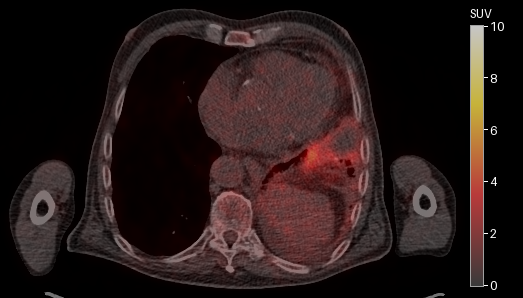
PET/CT with FDG, transverse slice; PET fused with CT.
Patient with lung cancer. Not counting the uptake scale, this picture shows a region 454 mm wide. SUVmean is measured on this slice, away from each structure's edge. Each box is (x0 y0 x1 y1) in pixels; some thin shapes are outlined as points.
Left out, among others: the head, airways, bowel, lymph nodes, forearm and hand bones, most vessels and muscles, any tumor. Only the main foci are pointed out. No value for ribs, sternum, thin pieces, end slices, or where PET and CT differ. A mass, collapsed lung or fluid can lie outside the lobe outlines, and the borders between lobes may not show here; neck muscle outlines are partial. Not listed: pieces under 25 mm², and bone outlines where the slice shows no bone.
Lower chest and upper abdomen.
| Structure | Location | Uptake |
|---|---|---|
| left lower lobe | (273 236 286 250) and (276 157 295 170) and (263 174 270 192) | - |
| right lower lobe | (112 134 220 255) | SUVmean 0.2 |
| right middle lobe | (113 36 236 150) | SUVmean 0.2 |
| spleen | (272 183 333 246) | SUVmean 1.3 |
| myocardium | outline 306,63 320,65 331,73 336,82 336,98 328,121 314,138 300,144 287,144 287,139 308,130 320,115 326,102 326,82 320,73 309,70 298,76 280,98 270,101 266,99 266,93 287,73 | SUVmean 0.7 |
| left atrium | (237 120 285 149) | SUVmean 0.8 |
| right atrium | (197 68 242 138) | SUVmean 0.9 |
| left ventricle | (260 71 326 139) | SUVmean 0.8 |
| right ventricle | (235 50 305 92) | SUVmean 0.8 |
| aorta | (210 156 243 186) | SUVmean 0.9 |
| left deep back muscles | (235 254 274 275) | SUVmean 0.5 |
| right deep back muscles | (187 253 223 269) | SUVmean 0.6 |
| left humerus | (413 184 435 216) | SUVmean 0.2 |
| right humerus | (30 189 54 224) | SUVmean 0.2 |
| sternum | (222 31 253 46) | - |
| vertebrae (parts of three levels) | (210 191 259 259) and (213 247 237 263) and (226 265 232 272) | SUVmean 1.3 |
| right ribs | (115 92 124 119) and (104 134 111 157) and (103 166 110 188) and (106 198 113 220) and outline 207,226 211,227 212,233 201,250 179,260 166,260 189,248 198,240 and (115 235 139 258) | - |
| left ribs | (350 79 360 121) and (361 139 368 161) and (358 172 367 194) and (351 202 360 225) and outline 250,231 255,232 261,245 272,255 308,270 293,271 282,268 268,255 259,253 249,236 and (327 240 349 263) | - |
A focus of increased uptake lies in the chest, left of the midline, at (307 143 337 163); peak SUV 4.4 in this picture. There is a focus of increased uptake in the chest, left of the midline, next to a left rib (peak SUV 3.0 in this picture), at (345 153 357 161).